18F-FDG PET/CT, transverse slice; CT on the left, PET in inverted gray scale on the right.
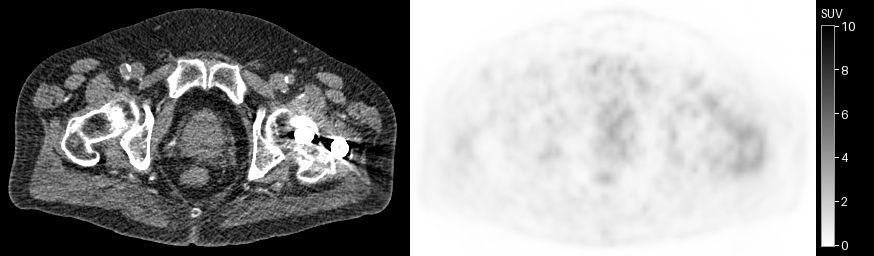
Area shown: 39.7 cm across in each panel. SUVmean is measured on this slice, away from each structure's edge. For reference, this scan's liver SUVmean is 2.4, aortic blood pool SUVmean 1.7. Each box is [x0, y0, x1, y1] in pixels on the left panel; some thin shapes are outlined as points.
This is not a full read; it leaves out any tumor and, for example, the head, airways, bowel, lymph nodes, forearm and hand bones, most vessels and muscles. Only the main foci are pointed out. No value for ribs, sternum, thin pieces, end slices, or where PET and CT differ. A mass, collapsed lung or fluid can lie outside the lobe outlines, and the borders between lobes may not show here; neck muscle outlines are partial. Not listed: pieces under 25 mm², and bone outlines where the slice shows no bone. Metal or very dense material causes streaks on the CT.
Pelvis.
Left femoral artery at [285, 74, 294, 83]. The right femoral artery is at [120, 64, 130, 75]. The left femoral vein is at [269, 74, 284, 87]. Right femoral vein at [132, 64, 144, 75]. The left gluteus maximus is at [220, 177, 364, 226], SUVmean 0.6. Right gluteus maximus [37, 161, 170, 226]: SUVmean 0.7. Left iliopsoas, [297, 87, 324, 110], SUVmean 1.4. Right iliopsoas [86, 74, 114, 99]: SUVmean 0.8. Left acetabulum and ischium, [249, 108, 284, 180], SUVmean 1.3. The left pubic bone is at [209, 64, 245, 103], SUVmean 1.6. Right acetabulum and ischium, [120, 104, 153, 170], SUVmean 1.2. Right pubic bone [168, 59, 205, 98]: SUVmean 1.5. Coccyx or lowest sacrum: [192, 208, 201, 216]. Left femur, [265, 107, 348, 182], SUVmean 1.6. Right femur, [61, 98, 139, 165], SUVmean 0.7.